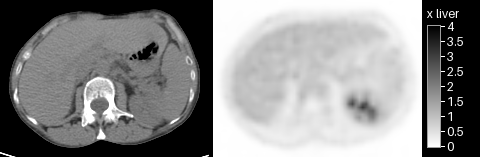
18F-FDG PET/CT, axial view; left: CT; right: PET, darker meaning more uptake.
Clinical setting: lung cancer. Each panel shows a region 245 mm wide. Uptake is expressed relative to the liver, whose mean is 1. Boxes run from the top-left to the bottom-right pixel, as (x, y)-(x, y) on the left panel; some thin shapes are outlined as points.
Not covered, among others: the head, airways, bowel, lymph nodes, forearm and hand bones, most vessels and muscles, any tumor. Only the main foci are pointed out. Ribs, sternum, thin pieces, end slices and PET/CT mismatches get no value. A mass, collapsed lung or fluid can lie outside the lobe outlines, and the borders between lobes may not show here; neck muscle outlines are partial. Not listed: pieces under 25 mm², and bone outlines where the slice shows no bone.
The slice passes through the abdomen.
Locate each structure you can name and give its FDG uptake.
| Structure | Location | Uptake |
|---|---|---|
| left kidney | (132, 95)-(142, 112) | - |
| liver | (19, 18)-(167, 125) | mean uptake on this slice 1.0 times the whole liver's mean |
| spleen | (145, 45)-(187, 118) | mean uptake 0.7 times the liver's outside the focus |
| stomach | (128, 41)-(162, 75) | mean uptake 0.6 times the liver's |
| aorta | (95, 61)-(110, 74) | - |
| inferior vena cava | (74, 61)-(90, 79) | - |
| left deep back muscles | (107, 118)-(147, 142) | mean uptake 0.3 times the liver's |
| right deep back muscles | (49, 124)-(95, 144) | mean uptake 0.3 times the liver's |
| left psoas | (117, 85)-(125, 106) | - |
| right psoas | (76, 92)-(81, 109) | - |
| vertebrae (parts of two levels) | outline (97, 77) (111, 82) (114, 90) (113, 104) (132, 116) (122, 114) (114, 121) (109, 114) (103, 113) (109, 107) (108, 100) (97, 97) (89, 103) (89, 108) (94, 112) (86, 124) (82, 125) (84, 90) (86, 84) and (89, 116)-(94, 122) and (98, 131)-(104, 139) | mean uptake 0.9 times the liver's |
| right ribs | (23, 53)-(29, 59) and (16, 64)-(21, 73) and (14, 89)-(17, 102) and (28, 117)-(36, 124) | - |
| left ribs | (185, 57)-(191, 63) and (191, 71)-(194, 78) and (190, 89)-(193, 100) | - |
On PET there is increased uptake at (135, 99)-(142, 106), in or next to the left kidney (peak uptake 2.8 times the liver's mean).
There is a focus of increased uptake over the spleen (peak uptake 3.1 times the liver's mean), at (144, 101)-(161, 117).